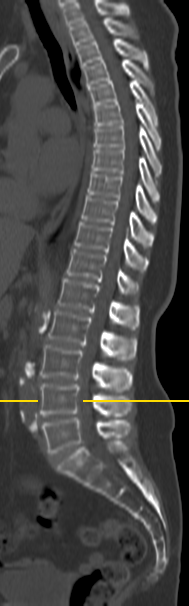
The yellow line on this side view shows where the following axial slice lies.
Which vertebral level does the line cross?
The line runs through the body of L4.
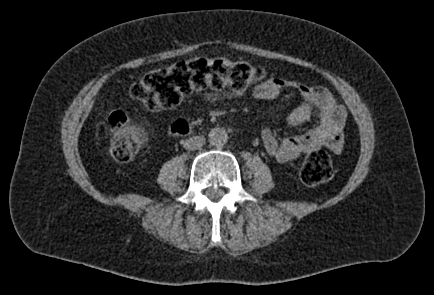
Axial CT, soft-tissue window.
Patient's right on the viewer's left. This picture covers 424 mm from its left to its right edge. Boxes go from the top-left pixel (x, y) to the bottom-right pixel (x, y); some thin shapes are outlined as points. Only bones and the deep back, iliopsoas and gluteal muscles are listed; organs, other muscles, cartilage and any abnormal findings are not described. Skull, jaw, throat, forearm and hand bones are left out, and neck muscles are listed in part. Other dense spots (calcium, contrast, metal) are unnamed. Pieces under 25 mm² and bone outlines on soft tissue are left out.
Labeled structures:
- L4 vertebra: outline (209, 151) (223, 151) (234, 156) (241, 189) (255, 199) (235, 201) (232, 204) (234, 210) (226, 204) (221, 207) (218, 215) (220, 238) (217, 241) (212, 240) (213, 218) (209, 207) (206, 204) (196, 207) (195, 201) (179, 200) (189, 190) (196, 156)
- Left deep back muscles: (224, 205) to (286, 252)
- Right deep back muscles: (144, 207) to (209, 251)
- Left psoas: (244, 155) to (271, 194)
- Right psoas: (159, 156) to (186, 190)